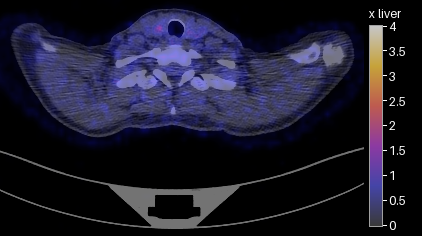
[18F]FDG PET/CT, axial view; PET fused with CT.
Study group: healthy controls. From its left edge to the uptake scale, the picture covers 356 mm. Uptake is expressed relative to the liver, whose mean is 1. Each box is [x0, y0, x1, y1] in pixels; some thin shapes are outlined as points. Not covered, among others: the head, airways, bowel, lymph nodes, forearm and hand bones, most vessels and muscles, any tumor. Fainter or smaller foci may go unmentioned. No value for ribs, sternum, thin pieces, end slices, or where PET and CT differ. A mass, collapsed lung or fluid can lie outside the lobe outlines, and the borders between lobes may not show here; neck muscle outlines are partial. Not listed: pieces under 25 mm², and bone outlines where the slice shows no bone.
The slice passes through the thoracic inlet.
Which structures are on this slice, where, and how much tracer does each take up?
| Structure | Location | Uptake |
|---|---|---|
| left lobe of the thyroid | [176, 19, 192, 37] | - |
| right lobe of the thyroid | [159, 18, 175, 33] | - |
| left paraspinal muscles | [178, 86, 205, 110] | about 0.5 x liver |
| right paraspinal muscles | [142, 84, 168, 108] | about 0.4 x liver |
| left clavicle | [289, 44, 319, 62] | - |
| right clavicle | [43, 42, 57, 51] | - |
| left scapula | [323, 44, 343, 66] | - |
| vertebrae (parts of two levels) | [158, 50, 191, 65] and [153, 69, 163, 73] and [155, 74, 172, 88] and [176, 74, 192, 85] and [139, 75, 155, 88] and [192, 77, 208, 89] | about 0.8 x liver |
| right ribs | [144, 49, 157, 56] and [116, 57, 138, 66] and [116, 70, 146, 86] | - |
| left ribs | [193, 51, 199, 57] and [218, 60, 234, 66] and [201, 73, 234, 88] | - |